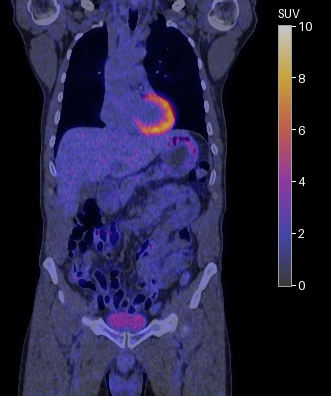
18F-FDG PET/CT, coronal slice; PET fused with CT.
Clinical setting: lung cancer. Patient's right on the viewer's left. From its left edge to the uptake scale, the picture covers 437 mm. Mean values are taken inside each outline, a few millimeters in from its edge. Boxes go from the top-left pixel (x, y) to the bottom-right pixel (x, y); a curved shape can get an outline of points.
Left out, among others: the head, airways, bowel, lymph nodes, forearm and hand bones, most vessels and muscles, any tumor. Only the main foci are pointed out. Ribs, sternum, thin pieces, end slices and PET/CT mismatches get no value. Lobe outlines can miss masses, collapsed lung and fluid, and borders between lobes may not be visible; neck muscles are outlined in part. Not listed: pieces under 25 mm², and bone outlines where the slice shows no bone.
The plane lies in the middle of the trunk.
Anatomy and uptake:
- Urinary bladder: (106, 312) to (144, 331); peak SUV 4.3 in this picture
- Gallbladder: (78, 180) to (95, 202); SUVmean 1.1
- Liver: (55, 128) to (171, 219); SUVmean 2.1
- Left lower lobe: (173, 111) to (207, 138); SUVmean 0.4
- Right middle lobe: (54, 90) to (103, 155); SUVmean 0.5
- Left upper lobe: (144, 15) to (203, 123); SUVmean 0.6
- Right upper lobe: (64, 26) to (106, 91); SUVmean 0.5
- Pancreas: outline (153, 167) (158, 167) (165, 171) (167, 175) (163, 175) (160, 179) (147, 179) (146, 177) (137, 179) (138, 183) (128, 195) (127, 200) (120, 202) (119, 190) (122, 180) (128, 176) (142, 175) (143, 173) (145, 175) (147, 173) (149, 176) (153, 172); SUVmean 1.7
- Stomach: (161, 129) to (197, 175) and (108, 201) to (116, 211); SUVmean 1.9
- Right thyroid lobe: (119, 2) to (127, 14)
- Myocardium: outline (145, 98) (165, 99) (174, 114) (174, 125) (158, 132) (141, 132) (134, 127) (133, 118) (141, 126) (148, 129) (165, 128) (170, 121) (166, 109) (160, 102) (147, 102) (144, 100); SUVmean 6.0
- Right atrium: (98, 94) to (130, 130); SUVmean 1.6
- Left ventricle: (131, 101) to (169, 128); SUVmean 2.8
- Right ventricle: (126, 124) to (137, 132)
- Aorta: (104, 49) to (143, 108); SUVmean 1.6
- Left iliac or femoral artery: (164, 302) to (168, 309)
- Right iliac or femoral artery: (89, 298) to (95, 307)
- Left external iliac or femoral vein: (161, 308) to (167, 318)
- Right external iliac or femoral vein: (89, 302) to (97, 314)
- Portal and splenic vein: (137, 178) to (146, 183) and (114, 165) to (116, 168)
- Pulmonary artery: (126, 66) to (144, 83); SUVmean 1.6
- Left gluteus medius: (211, 295) to (218, 307)
- Left gluteus minimus: (203, 278) to (213, 309)
- Right gluteus minimus: (46, 274) to (50, 299)
- Left iliopsoas: outline (200, 272) (202, 272) (201, 281) (188, 300) (187, 316) (184, 320) (181, 320) (176, 312) (170, 311) (169, 302) (173, 293) (179, 293) (182, 289) (185, 289) and (182, 332) to (199, 352); SUVmean 0.8
- Right iliopsoas: (58, 280) to (86, 320) and (55, 327) to (71, 344); SUVmean 0.9
- Left acetabulum and pubic bone: outline (171, 313) (174, 313) (177, 317) (176, 326) (172, 331) (164, 331) (160, 335) (151, 333) (132, 348) (129, 348) (128, 332) (142, 330) (153, 319) (158, 321) (160, 319) (161, 321); SUVmean 1.6
- Left ilium: outline (208, 263) (215, 265) (215, 271) (209, 276) (204, 288) (199, 293) (199, 299) (195, 307) (191, 309) (190, 302) (202, 281) (204, 270); SUVmean 1.3
- Right pubic bone: outline (82, 317) (86, 317) (90, 321) (95, 321) (99, 317) (107, 327) (117, 332) (123, 332) (123, 346) (118, 346) (116, 342) (102, 333) (95, 333) (88, 324) (82, 322); SUVmean 1.9
- Right ilium: (43, 257) to (56, 282) and (58, 291) to (63, 301); SUVmean 1.3
- Left clavicle: (172, 0) to (183, 10); SUVmean 0.6
- Right clavicle: (81, 0) to (92, 10); SUVmean 0.5
- Left femur: (182, 327) to (186, 331)
- Left humerus: (208, 0) to (238, 29); SUVmean 0.7
- Right humerus: (27, 0) to (59, 25); SUVmean 0.7
- Right ribs: (92, 21) to (101, 27) and (75, 34) to (81, 40) and (67, 51) to (70, 59) and (61, 73) to (64, 82) and (58, 94) to (62, 100) and (54, 111) to (59, 123) and (49, 135) to (54, 145) and (49, 161) to (55, 174)
- Left ribs: (166, 21) to (176, 27) and (188, 38) to (193, 46) and (197, 60) to (201, 68) and (201, 81) to (204, 89) and (204, 101) to (207, 112) and (206, 124) to (212, 134) and (211, 145) to (216, 153) and (209, 171) to (214, 183)
Increased uptake in or close to the urinary bladder lies at (111, 317) to (114, 320), (117, 315) to (121, 318) and (133, 315) to (141, 324); brightest of these: peak SUV 4.3 in this picture.